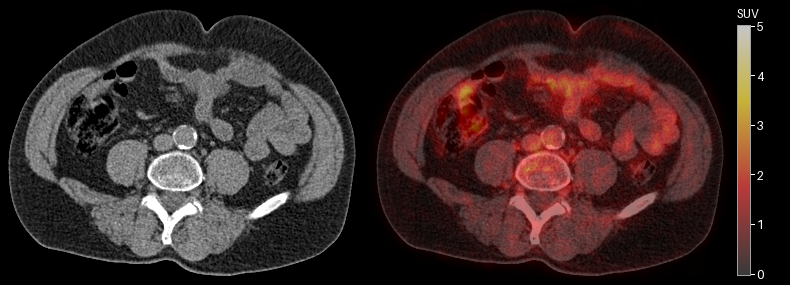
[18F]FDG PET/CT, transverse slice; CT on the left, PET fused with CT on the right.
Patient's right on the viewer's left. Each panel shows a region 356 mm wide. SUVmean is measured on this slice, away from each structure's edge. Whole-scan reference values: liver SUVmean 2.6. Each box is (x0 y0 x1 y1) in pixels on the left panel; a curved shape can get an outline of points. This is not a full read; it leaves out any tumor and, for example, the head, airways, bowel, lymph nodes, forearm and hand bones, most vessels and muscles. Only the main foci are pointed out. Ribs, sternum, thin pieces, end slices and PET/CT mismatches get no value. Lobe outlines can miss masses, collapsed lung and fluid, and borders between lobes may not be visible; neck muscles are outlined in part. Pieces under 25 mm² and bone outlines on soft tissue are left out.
Lower abdomen, at the iliac crests.
[{"structure": "aorta", "location": "(173 126 195 146)", "uptake": "SUVmean about 1.9, below the liver"}, {"structure": "inferior vena cava", "location": "(153 133 172 149)", "uptake": "SUVmean about 1.8, below the liver"}, {"structure": "left deep back muscles", "location": "(176 210 241 257)", "uptake": "SUVmean about 0.7"}, {"structure": "right deep back muscles", "location": "(96 203 160 251)", "uptake": "SUVmean about 0.7"}, {"structure": "left psoas", "location": "(209 149 246 192)", "uptake": "SUVmean about 0.8"}, {"structure": "right psoas", "location": "(108 141 146 183)", "uptake": "SUVmean about 0.8"}, {"structure": "left ilium", "location": "outline 282,192 289,192 285,202 263,216 247,219 247,215 251,214 256,207"}, {"structure": "vertebrae (parts of two levels)", "location": "(147 152 203 191) and (142 195 151 203) and outline 152,200 157,201 167,215 174,214 187,204 195,207 195,213 185,214 172,226 169,243 162,242 164,223 161,218 145,205 and (193 200 201 211)", "uptake": "SUVmean about 1.6"}]